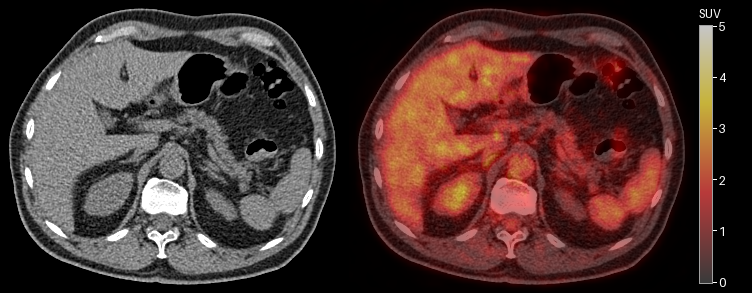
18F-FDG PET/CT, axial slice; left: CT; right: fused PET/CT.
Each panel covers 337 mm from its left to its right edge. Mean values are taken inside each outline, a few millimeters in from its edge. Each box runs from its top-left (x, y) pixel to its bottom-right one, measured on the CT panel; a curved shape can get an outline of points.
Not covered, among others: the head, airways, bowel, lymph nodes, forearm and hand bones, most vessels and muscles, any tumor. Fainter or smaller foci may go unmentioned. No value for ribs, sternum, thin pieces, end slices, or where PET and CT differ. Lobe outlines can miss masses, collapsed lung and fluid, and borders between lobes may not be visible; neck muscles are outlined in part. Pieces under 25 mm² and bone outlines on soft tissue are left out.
Abdominal level.
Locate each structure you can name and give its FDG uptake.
[{"structure": "left adrenal gland", "location": "(200, 166) to (222, 179)"}, {"structure": "right adrenal gland", "location": "(123, 155) to (145, 163)"}, {"structure": "gallbladder", "location": "(101, 111) to (111, 123)"}, {"structure": "left kidney", "location": "(206, 189) to (236, 220)"}, {"structure": "right kidney", "location": "(84, 172) to (132, 216)", "uptake": "SUVmean 2.4"}, {"structure": "liver", "location": "(30, 41) to (191, 231)", "uptake": "SUVmean 2.3"}, {"structure": "pancreas", "location": "outline (190, 107) (214, 118) (234, 159) (248, 161) (251, 177) (246, 184) (248, 188) (244, 190) (240, 180) (224, 170) (213, 140) (203, 128) (173, 119)", "uptake": "SUVmean 1.2"}, {"structure": "spleen", "location": "(240, 147) to (311, 230)", "uptake": "SUVmean 2.0"}, {"structure": "stomach", "location": "(152, 52) to (248, 105)", "uptake": "SUVmean 0.4"}, {"structure": "aorta", "location": "(160, 152) to (185, 179)", "uptake": "SUVmean 2.1"}, {"structure": "inferior vena cava", "location": "(135, 140) to (157, 154)"}, {"structure": "portal and splenic vein", "location": "(140, 120) to (174, 131) and (207, 143) to (222, 166)"}, {"structure": "left deep back muscles", "location": "(169, 238) to (237, 271)", "uptake": "SUVmean 0.8"}, {"structure": "right deep back muscles", "location": "(86, 235) to (154, 265)", "uptake": "SUVmean 0.9"}, {"structure": "vertebrae (parts of two levels)", "location": "(143, 178) to (186, 214) and (147, 231) to (176, 257)", "uptake": "SUVmean 1.5"}, {"structure": "right ribs", "location": "(47, 72) to (60, 88) and (27, 120) to (32, 137) and (26, 167) to (31, 185) and (46, 221) to (65, 236) and (107, 230) to (126, 240)"}, {"structure": "left ribs", "location": "(304, 86) to (314, 105) and (317, 138) to (322, 157) and (303, 189) to (313, 205) and (198, 235) to (216, 247) and (263, 238) to (282, 248)"}]